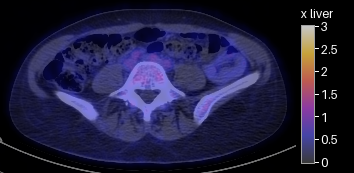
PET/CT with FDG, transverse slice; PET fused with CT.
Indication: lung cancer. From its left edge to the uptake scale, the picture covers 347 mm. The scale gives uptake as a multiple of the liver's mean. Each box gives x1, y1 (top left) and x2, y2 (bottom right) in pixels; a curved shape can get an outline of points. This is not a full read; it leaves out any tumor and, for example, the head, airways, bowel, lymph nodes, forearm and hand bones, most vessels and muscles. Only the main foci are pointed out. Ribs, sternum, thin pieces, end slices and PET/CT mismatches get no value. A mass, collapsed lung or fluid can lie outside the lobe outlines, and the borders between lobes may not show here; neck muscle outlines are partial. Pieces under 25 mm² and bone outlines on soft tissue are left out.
Lower abdomen, at the iliac crests.
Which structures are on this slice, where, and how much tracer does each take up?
The left common iliac artery is at x1=163 y1=58 x2=170 y2=66. Right iliac artery at x1=132 y1=51 x2=140 y2=57. Left common iliac vein: x1=143 y1=55 x2=164 y2=65. Right common iliac vein at x1=124 y1=57 x2=133 y2=68. The left deep back muscles are at x1=153 y1=110 x2=192 y2=139, mean uptake 0.3 times the liver's. Right deep back muscles x1=97 y1=104 x2=144 y2=139: mean uptake 0.3 times the liver's. Left psoas x1=173 y1=64 x2=203 y2=88: mean uptake 0.2 times the liver's. Right psoas, x1=92 y1=63 x2=123 y2=92, mean uptake 0.3 times the liver's. Left ilium, outline 254,73 258,76 253,83 223,96 211,106 199,124 195,121 194,111 203,97, mean uptake 0.7 times the liver's. Right ilium outline 57,92 89,103 97,113 96,117 92,120 88,119 75,107 61,100: mean uptake 0.6 times the liver's. Vertebra x1=110 y1=62 x2=183 y2=120: mean uptake 0.8 times the liver's.